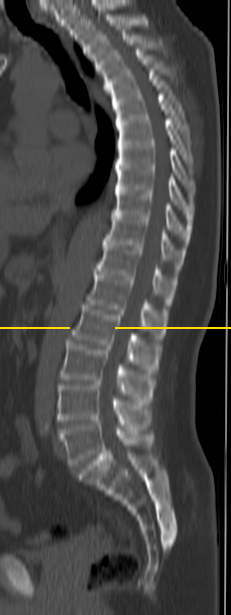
The yellow line on this side view shows where the following axial slice lies.
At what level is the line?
The slice is at L2.
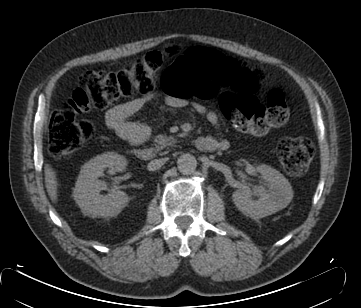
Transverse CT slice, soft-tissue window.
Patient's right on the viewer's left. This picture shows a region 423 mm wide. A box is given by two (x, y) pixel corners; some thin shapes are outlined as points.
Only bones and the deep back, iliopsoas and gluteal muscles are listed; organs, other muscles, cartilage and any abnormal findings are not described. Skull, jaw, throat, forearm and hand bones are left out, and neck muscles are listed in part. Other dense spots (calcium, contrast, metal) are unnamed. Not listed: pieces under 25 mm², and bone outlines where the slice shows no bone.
Labeled structures:
Part of L1: outline (175, 229) (183, 236) (191, 229) (196, 233) (186, 238) (186, 244) (189, 249) (186, 255) (181, 255) (179, 252) (182, 244) (181, 239) (176, 235) (171, 235)
L2 vertebra: (151, 178)-(224, 239)
Left 11th rib: (314, 183)-(322, 202)
Left 12th rib: (277, 232)-(294, 244)
Right 10th rib: (36, 166)-(41, 170)
Right 11th rib: (50, 211)-(60, 225)
Right 12th rib: (93, 246)-(107, 251)
Left deep back muscles: (192, 234)-(257, 277)
Right deep back muscles: (105, 237)-(176, 279)
Left psoas: (207, 189)-(222, 220)
Right psoas: (148, 200)-(159, 223)